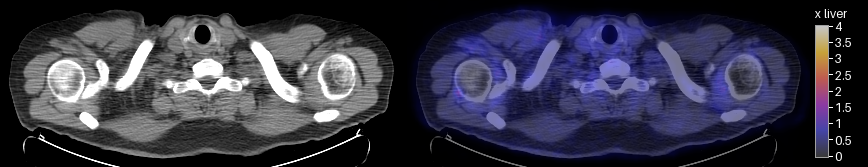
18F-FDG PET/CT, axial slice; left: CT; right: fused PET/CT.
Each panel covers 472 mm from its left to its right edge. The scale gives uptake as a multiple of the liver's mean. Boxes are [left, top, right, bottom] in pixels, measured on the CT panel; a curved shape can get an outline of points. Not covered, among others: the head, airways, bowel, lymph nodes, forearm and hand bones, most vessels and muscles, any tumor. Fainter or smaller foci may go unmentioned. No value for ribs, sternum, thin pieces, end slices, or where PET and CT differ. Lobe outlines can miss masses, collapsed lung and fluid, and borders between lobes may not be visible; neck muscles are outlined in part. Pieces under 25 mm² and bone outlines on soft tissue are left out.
Lower neck.
| Structure | Location | Uptake |
|---|---|---|
| left thyroid lobe | [218, 35, 219, 45] | - |
| right thyroid lobe | [180, 32, 184, 40] | - |
| left deep back muscles (part) | [215, 91, 237, 116] | mean uptake 0.5 times the liver's |
| right deep back muscles (part) | [176, 92, 202, 114] | mean uptake 0.5 times the liver's |
| left clavicle | outline 255,42 269,53 279,76 290,86 306,93 299,95 295,101 280,95 253,50 | mean uptake 0.4 times the liver's |
| right clavicle | outline 145,41 150,43 150,48 133,81 122,90 110,87 126,74 137,50 | - |
| left humerus | [317, 55, 355, 99] | mean uptake 0.2 times the liver's |
| right humerus | [48, 59, 86, 102] | mean uptake 0.2 times the liver's |
| left scapula | [315, 109, 338, 121] | - |
| right scapula | outline 99,62 107,69 110,86 92,96 80,99 87,82 94,83 100,78 and [79, 111, 97, 128] | mean uptake 0.5 times the liver's |
| vertebrae (parts of two levels) | [193, 59, 222, 75] and [215, 77, 241, 91] and [173, 79, 200, 92] and [200, 87, 219, 94] | mean uptake 0.7 times the liver's |
| right rib | [166, 80, 174, 87] | - |
| left rib | [241, 78, 248, 85] | - |